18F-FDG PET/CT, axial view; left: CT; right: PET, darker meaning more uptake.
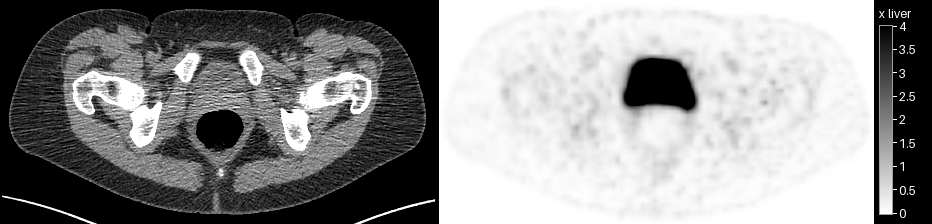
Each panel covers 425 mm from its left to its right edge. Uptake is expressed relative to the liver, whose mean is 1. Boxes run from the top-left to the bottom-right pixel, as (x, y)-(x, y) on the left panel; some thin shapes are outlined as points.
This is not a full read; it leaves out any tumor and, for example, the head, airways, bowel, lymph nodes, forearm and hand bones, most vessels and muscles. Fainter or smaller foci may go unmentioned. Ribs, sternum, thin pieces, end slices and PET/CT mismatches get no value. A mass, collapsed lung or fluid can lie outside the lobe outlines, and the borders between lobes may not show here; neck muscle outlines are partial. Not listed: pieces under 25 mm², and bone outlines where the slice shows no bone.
Pelvic level.
| Structure | Location | Uptake |
|---|---|---|
| urinary bladder | (193, 61)-(245, 91) | peak above 4 times the liver's mean, the top of the scale |
| right femoral artery | (147, 51)-(152, 58) | - |
| right femoral vein | (151, 54)-(157, 59) | - |
| left gluteus maximus | outline (355, 117) (363, 117) (363, 130) (354, 143) (326, 166) (295, 180) (267, 184) (246, 192) (239, 189) (238, 174) (245, 165) (303, 156) (331, 131) | mean uptake 0.2 times the liver's |
| right gluteus maximus | outline (71, 113) (100, 122) (134, 153) (192, 164) (198, 171) (197, 184) (185, 189) (117, 166) (79, 138) (71, 126) | mean uptake 0.2 times the liver's |
| left iliopsoas | (304, 54)-(329, 73) | mean uptake 0.2 times the liver's |
| right iliopsoas | (116, 50)-(143, 72) | mean uptake 0.2 times the liver's |
| left ischium | (281, 108)-(309, 150) | mean uptake 0.6 times the liver's |
| left pubic bone | (238, 50)-(263, 84) | - |
| right ischium | (130, 100)-(161, 147) | mean uptake 0.7 times the liver's |
| right superior pubic ramus | outline (191, 51) (195, 51) (201, 56) (189, 65) (185, 79) (182, 81) (174, 68) | - |
| left femur | (298, 72)-(371, 113) | mean uptake 0.4 times the liver's |
| right femur | (73, 71)-(144, 113) | mean uptake 0.4 times the liver's |
Increased uptake in or close to the urinary bladder lies at (183, 57)-(258, 112); peak above 4 times the liver's mean, the top of the scale. The bladder's uptake reaches beyond its CT outline.